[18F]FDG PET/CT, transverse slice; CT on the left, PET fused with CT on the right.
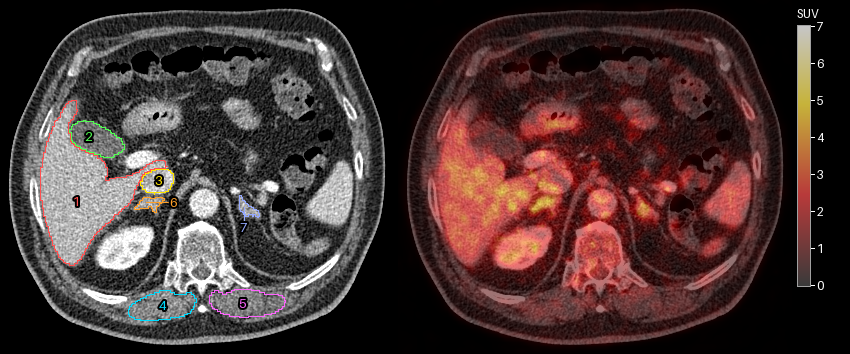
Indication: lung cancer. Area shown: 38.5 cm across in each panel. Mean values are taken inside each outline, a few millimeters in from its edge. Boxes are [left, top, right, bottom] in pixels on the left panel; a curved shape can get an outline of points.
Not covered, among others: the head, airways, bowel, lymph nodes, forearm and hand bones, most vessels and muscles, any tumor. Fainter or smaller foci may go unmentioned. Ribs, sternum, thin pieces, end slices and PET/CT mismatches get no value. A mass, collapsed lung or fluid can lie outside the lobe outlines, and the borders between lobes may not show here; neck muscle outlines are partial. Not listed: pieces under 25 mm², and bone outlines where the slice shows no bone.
Abdominal level.
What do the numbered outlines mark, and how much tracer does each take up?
1: liver, SUVmean 2.9
2: gallbladder, SUVmean 1.1
3: inferior vena cava, SUVmean 2.4
4: right deep back muscles, SUVmean 1.0
5: left deep back muscles, SUVmean 0.9
6: right adrenal gland
7: left adrenal gland
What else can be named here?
Right kidney: [95, 226, 153, 269]; SUVmean 3.0
Spleen: [306, 161, 351, 223]; SUVmean 2.3
Stomach: [125, 98, 181, 132] and [245, 150, 258, 169]; SUVmean 2.1
Aorta: [189, 189, 218, 217]; SUVmean 2.6
Portal and splenic vein: [125, 150, 158, 168] and [262, 181, 278, 191]; SUVmean 2.5
Vertebrae (parts of two levels): [175, 222, 231, 293] and [200, 306, 205, 311]; SUVmean 2.3
Right ribs: [40, 109, 51, 136] and [31, 178, 41, 223] and [165, 263, 176, 284] and [83, 289, 125, 302]
Left ribs: [343, 97, 356, 119] and [356, 150, 362, 176] and outline 339,254 335,263 315,279 299,288 289,286 304,280 and [225, 263, 248, 286]
Focal uptake over the right adrenal gland, at [135, 198, 153, 209]: peak SUV 4.8 in this picture.